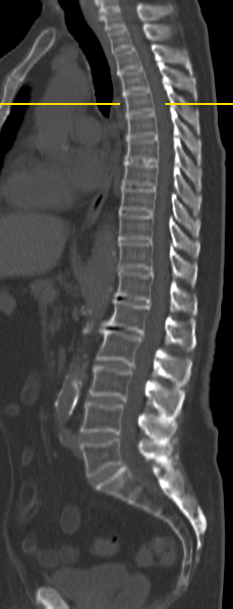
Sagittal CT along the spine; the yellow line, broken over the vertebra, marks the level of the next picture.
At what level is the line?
Level: T5.
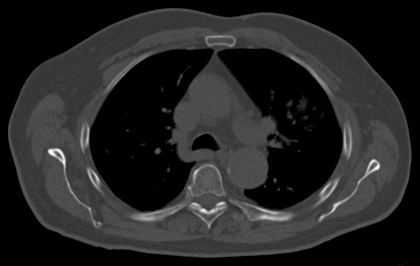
Axial CT, bone window.
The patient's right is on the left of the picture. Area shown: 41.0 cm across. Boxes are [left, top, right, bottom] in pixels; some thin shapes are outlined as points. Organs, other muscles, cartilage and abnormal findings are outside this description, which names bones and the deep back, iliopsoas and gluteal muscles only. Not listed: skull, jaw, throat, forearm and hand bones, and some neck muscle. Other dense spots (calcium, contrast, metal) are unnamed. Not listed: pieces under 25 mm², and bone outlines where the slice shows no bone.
| Structure | Location |
|---|---|
| T5 | [189, 164, 223, 195] and [187, 204, 226, 226] |
| left rib 3 | [289, 55, 331, 95] |
| left rib 4 | [343, 124, 351, 159] |
| left rib 5 | [314, 178, 337, 206] |
| left rib 6 | outline 230,198 271,212 291,213 291,216 283,220 251,218 |
| right rib 3 | [104, 55, 146, 92] |
| right rib 4 | [81, 123, 88, 152] |
| right rib 5 | [87, 169, 102, 192] |
| right rib 6 | outline 187,193 188,202 162,219 143,220 132,217 135,213 157,212 176,205 186,198 |
| sternum | [205, 35, 235, 46] |
| left scapula | outline 372,159 379,162 379,168 366,176 348,199 319,220 332,208 334,203 347,197 354,190 |
| right scapula | outline 50,148 58,148 64,154 65,174 71,190 82,203 90,208 92,217 99,223 98,226 94,225 88,209 80,204 70,192 65,180 63,166 56,158 48,153 48,149 |
| left paraspinal muscles | [215, 215, 250, 236] |
| right paraspinal muscles | [169, 213, 203, 234] |